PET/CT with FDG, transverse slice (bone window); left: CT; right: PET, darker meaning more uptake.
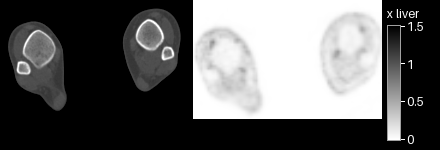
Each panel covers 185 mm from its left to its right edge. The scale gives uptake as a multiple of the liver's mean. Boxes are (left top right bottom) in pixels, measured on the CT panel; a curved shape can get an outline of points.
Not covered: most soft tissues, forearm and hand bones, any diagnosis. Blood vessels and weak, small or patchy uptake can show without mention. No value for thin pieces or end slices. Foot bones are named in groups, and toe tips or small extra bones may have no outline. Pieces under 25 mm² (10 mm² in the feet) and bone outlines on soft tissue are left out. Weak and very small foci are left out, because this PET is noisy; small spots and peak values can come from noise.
Lower legs.
Left fibula at (160 45 173 61). Right fibula: (16 60 31 75). Left tibia, (135 19 164 52), about 0.1 x liver. The right tibia is at (22 29 55 70), about 0.1 x liver.